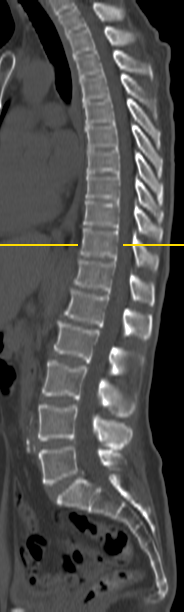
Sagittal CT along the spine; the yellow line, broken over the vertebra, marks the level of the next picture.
The line runs through the body of T11.
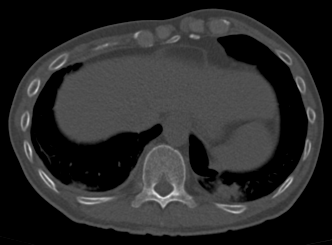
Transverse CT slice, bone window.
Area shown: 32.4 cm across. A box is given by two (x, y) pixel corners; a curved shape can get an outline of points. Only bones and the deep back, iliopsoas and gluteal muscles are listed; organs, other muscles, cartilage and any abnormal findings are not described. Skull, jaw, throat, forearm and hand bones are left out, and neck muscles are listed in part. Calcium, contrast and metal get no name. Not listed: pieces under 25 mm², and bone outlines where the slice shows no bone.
On this slice:
- T11 vertebra: (132, 145)-(194, 207)
- Left 6th rib: (275, 50)-(291, 64)
- Left 7th rib: (295, 76)-(305, 92)
- Left 8th rib: (306, 107)-(314, 121)
- Left 9th rib: (303, 139)-(310, 160)
- Left 10th rib: (272, 176)-(293, 197)
- Left 11th rib: (217, 204)-(247, 212)
- Right 6th rib: (49, 53)-(68, 69)
- Right 7th rib: (28, 77)-(39, 95)
- Right 8th rib: (21, 111)-(28, 130)
- Right 9th rib: (23, 141)-(31, 161)
- Right 10th rib: (38, 168)-(57, 192)
- Right 11th rib: (77, 196)-(111, 203)
- Left deep back muscles: (166, 205)-(222, 224)
- Right deep back muscles: (105, 201)-(159, 223)